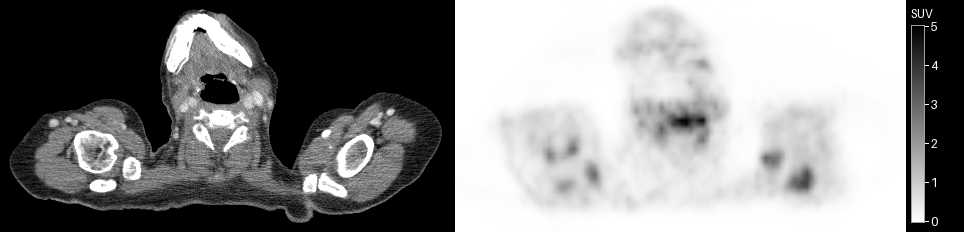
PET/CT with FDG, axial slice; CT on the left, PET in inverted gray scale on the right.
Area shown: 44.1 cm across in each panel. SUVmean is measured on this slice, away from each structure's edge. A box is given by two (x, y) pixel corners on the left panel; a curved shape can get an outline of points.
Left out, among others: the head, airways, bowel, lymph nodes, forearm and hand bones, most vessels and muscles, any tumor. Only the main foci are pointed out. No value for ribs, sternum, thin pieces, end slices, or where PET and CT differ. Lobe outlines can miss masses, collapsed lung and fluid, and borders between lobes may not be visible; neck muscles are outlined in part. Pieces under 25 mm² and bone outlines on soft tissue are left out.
Level of the middle cervical spine.
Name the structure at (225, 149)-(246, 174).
Left paraspinal muscles (part), mean SUV 0.7.
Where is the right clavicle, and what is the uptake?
At (122, 158)-(140, 178); mean SUV 1.5.
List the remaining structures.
Left scapula: (318, 172)-(345, 196); mean SUV 1.3
Right paraspinal muscles (part): (185, 150)-(207, 174); mean SUV 0.5
Left clavicle: (304, 175)-(316, 190)
Cervical vertebrae (parts of two levels): (196, 111)-(247, 124) and (193, 125)-(213, 148) and (225, 126)-(247, 150); mean SUV 2.3
Left humerus: (336, 134)-(373, 177); mean SUV 1.1
Right scapula: (90, 174)-(114, 191)
Right humerus: (74, 130)-(117, 174); mean SUV 1.1